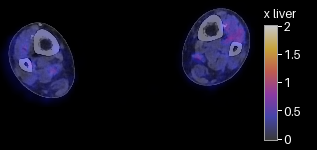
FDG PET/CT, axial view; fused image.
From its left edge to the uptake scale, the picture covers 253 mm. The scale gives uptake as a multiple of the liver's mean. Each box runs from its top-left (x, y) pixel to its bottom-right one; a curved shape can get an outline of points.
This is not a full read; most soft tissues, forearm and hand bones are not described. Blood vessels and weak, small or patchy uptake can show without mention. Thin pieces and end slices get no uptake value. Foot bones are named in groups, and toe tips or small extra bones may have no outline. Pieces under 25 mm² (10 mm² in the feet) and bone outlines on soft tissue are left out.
Lower legs.
Left fibula: (230, 41) to (241, 56). Right fibula at (18, 58) to (31, 71). The left tibia is at (198, 14) to (223, 40), about 0.1 x liver. The right tibia is at (33, 29) to (58, 56), about 0.1 x liver.